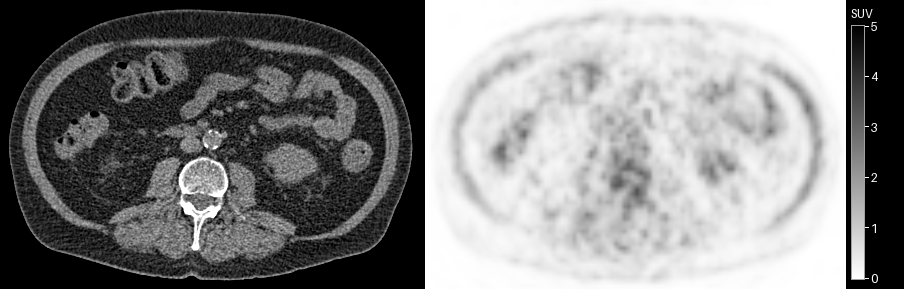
18F-FDG PET/CT, axial slice; CT on the left, PET in inverted gray scale on the right.
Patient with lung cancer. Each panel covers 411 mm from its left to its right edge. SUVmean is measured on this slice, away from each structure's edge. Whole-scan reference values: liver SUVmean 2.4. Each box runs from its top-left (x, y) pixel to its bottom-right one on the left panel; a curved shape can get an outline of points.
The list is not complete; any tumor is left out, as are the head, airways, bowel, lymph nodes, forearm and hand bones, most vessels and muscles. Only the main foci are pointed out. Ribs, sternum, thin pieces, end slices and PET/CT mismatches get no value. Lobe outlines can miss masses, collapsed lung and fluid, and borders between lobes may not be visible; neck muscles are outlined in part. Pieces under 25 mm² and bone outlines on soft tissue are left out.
The slice passes through the abdomen.
On this slice:
Left kidney: (267, 144) to (316, 182); SUVmean 1.8, below the liver
Aorta: (202, 130) to (221, 148); SUVmean 1.6, below the liver
Inferior vena cava: (180, 136) to (199, 152); SUVmean 1.3, below the liver
Left deep back muscles: (204, 220) to (279, 260); SUVmean 0.9
Right deep back muscles: (117, 215) to (190, 254); SUVmean 1.1
Left psoas: (230, 164) to (253, 206); SUVmean 0.9
Right psoas: (150, 160) to (176, 197); SUVmean 1.1
Vertebra: (179, 158) to (227, 196) and outline (180, 201) (189, 203) (199, 212) (207, 207) (215, 209) (219, 206) (215, 216) (205, 217) (199, 227) (196, 249) (191, 248) (194, 240) (194, 218) (185, 212); SUVmean 2.3